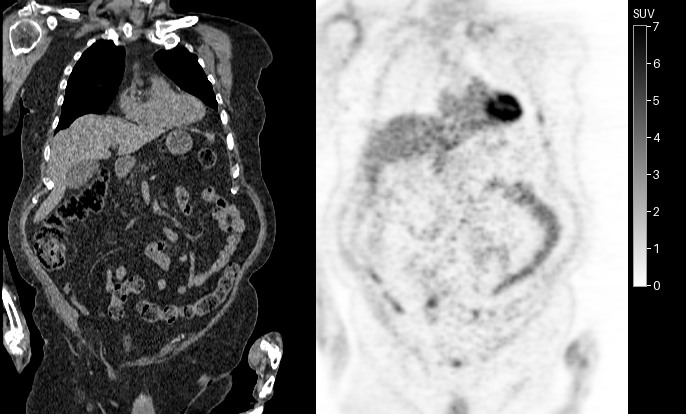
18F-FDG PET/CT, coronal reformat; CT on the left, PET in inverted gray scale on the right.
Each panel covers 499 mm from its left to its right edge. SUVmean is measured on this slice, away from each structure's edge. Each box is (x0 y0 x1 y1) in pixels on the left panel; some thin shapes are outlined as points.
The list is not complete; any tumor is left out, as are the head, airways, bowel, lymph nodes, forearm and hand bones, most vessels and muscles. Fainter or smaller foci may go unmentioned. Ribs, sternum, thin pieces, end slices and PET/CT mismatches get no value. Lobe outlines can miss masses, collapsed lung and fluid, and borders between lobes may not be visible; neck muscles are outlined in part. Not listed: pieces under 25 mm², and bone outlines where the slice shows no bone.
The plane lies in the front part of the trunk.
Anatomy and uptake:
Gallbladder: (66 159 98 188); SUVmean about 1.0
Liver: outline 85,114 95,114 102,118 119,118 135,126 156,127 157,129 162,129 163,132 130,153 118,153 119,144 112,143 107,148 109,156 106,158 88,158 72,164 65,174 67,184 64,187 61,198 43,218 34,222 35,212 42,200 51,192 53,186 51,174 49,173 49,155 51,154 52,140 58,131 67,129 77,118; SUVmean about 2.8
Right lower lobe: (56 118 74 130)
Right middle lobe: (60 86 115 119); SUVmean about 0.5
Left upper lobe: (155 47 217 110); SUVmean about 0.5
Right upper lobe: (66 39 123 87); SUVmean about 0.6
Pancreas: (129 159 154 194) and (132 200 137 207); SUVmean about 1.2
Stomach: (166 129 191 153) and (122 155 134 168); SUVmean about 1.4
Myocardium: (168 92 205 123); SUVmean about 6.6
Right atrium: (117 86 139 121); SUVmean about 2.4
Left ventricle: (179 97 201 117); SUVmean about 6.6
Right ventricle: (136 79 184 126); SUVmean about 3.0
Aorta: (132 62 139 83)
Portal and splenic vein: (112 144 116 147)
Pulmonary artery: (152 77 156 80)
Left clavicle: (155 17 196 36); SUVmean about 1.7
Right clavicle: (60 7 78 18) and (31 2 48 14) and (123 24 130 36); SUVmean about 1.3
Right humerus: (9 19 40 55); SUVmean about 0.8
Right scapula: (19 6 31 18) and (46 15 56 29); SUVmean about 1.7
Sternum: (150 32 159 42)
Right ribs: (105 30 115 38) and (87 39 93 46) and (74 52 79 59) and (65 66 71 74) and (60 79 65 87) and (57 96 62 104) and (52 116 57 128) and (44 144 48 158) and (43 178 52 186) and (33 199 36 201)
Left ribs: (185 45 192 51) and (197 58 203 66) and (207 75 213 83) and (216 94 221 102) and (220 111 226 123) and (227 133 232 147) and (236 163 238 171)
There is increased uptake outside the named organs at (113 300 117 304) (peak SUV 4.8 in this picture).